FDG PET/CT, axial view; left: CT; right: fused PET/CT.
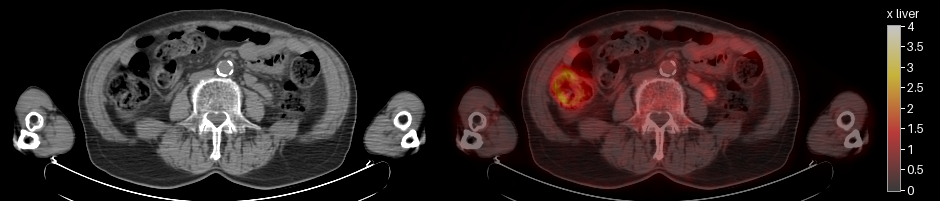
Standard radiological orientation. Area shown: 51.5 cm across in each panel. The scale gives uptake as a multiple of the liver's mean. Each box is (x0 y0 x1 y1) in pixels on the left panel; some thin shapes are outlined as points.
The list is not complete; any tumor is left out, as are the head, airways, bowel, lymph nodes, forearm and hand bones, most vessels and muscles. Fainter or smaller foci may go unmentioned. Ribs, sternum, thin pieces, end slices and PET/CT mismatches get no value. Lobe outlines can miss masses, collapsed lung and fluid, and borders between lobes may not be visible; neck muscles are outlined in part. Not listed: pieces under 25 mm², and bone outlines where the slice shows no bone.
The slice passes through the abdomen.
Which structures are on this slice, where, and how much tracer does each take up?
Aorta, (216 61 232 75), about 0.8 x liver. IVC: (187 70 212 82). Left paraspinal muscles, (223 134 273 172), about 0.3 x liver. The right paraspinal muscles are at (160 131 210 171), about 0.3 x liver. The left psoas muscle is at (246 92 262 119), about 0.3 x liver. Right psoas muscle, (170 90 189 118), about 0.5 x liver. Vertebrae (parts of two levels) outline 212,79 235,83 239,92 241,115 258,126 257,129 245,126 243,131 236,132 225,124 220,129 219,157 216,159 211,157 214,150 211,127 206,124 199,133 182,123 193,113 193,96 198,85 201,81 and (205 125 210 130) and (225 127 230 132): about 0.9 x liver.
There is increased uptake outside the named organs at (111 82 124 102) and (118 70 130 78) (brightest of these: up to 2.6 x liver).